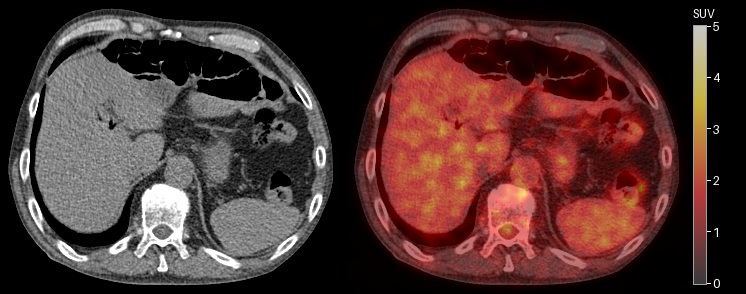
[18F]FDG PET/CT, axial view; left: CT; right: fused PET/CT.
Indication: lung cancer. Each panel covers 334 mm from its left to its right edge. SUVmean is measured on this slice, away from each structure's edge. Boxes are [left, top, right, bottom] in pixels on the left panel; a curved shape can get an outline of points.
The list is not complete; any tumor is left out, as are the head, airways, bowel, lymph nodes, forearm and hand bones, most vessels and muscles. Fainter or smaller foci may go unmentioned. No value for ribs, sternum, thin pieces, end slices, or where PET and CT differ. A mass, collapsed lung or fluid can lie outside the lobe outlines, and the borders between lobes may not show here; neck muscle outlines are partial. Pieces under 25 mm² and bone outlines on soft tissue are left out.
Lower chest and upper abdomen.
[{"structure": "liver", "location": "[34, 53, 166, 232]", "uptake": "mean SUV 2.0"}, {"structure": "lower lobe of the right lung", "location": "outline 30,168 41,203 50,217 79,235 100,235 115,227 130,199 123,234 112,243 90,247 65,240 50,226 39,206 and [31, 96, 41, 160] and [53, 57, 63, 67]"}, {"structure": "middle lobe of the right lung", "location": "[59, 47, 73, 56]"}, {"structure": "spleen", "location": "[210, 198, 298, 255]", "uptake": "mean SUV 2.1"}, {"structure": "stomach with its contents", "location": "[188, 81, 246, 117] and [204, 138, 230, 181]", "uptake": "mean SUV 1.5"}, {"structure": "aorta", "location": "[164, 156, 194, 187]", "uptake": "mean SUV 1.9"}, {"structure": "IVC", "location": "[128, 162, 143, 175]"}, {"structure": "portal or splenic vein", "location": "[99, 107, 110, 121]"}, {"structure": "left paraspinal muscles", "location": "[168, 251, 220, 275]", "uptake": "mean SUV 0.9"}, {"structure": "right paraspinal muscles", "location": "[105, 250, 157, 272]", "uptake": "mean SUV 0.9"}, {"structure": "vertebrae (parts of two levels)", "location": "[135, 185, 189, 258] and [158, 256, 166, 270]", "uptake": "mean SUV 1.8"}, {"structure": "right ribs", "location": "[30, 96, 38, 115] and [21, 148, 29, 178] and [28, 198, 41, 229] and [108, 238, 128, 254] and [58, 241, 86, 260]"}, {"structure": "left ribs", "location": "[293, 82, 311, 107] and [316, 145, 324, 166] and [310, 193, 321, 220] and [272, 235, 297, 258] and [207, 250, 240, 267]"}]